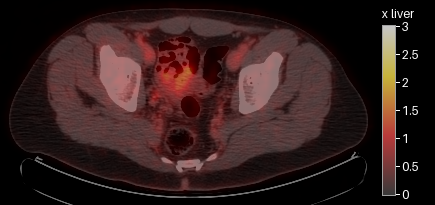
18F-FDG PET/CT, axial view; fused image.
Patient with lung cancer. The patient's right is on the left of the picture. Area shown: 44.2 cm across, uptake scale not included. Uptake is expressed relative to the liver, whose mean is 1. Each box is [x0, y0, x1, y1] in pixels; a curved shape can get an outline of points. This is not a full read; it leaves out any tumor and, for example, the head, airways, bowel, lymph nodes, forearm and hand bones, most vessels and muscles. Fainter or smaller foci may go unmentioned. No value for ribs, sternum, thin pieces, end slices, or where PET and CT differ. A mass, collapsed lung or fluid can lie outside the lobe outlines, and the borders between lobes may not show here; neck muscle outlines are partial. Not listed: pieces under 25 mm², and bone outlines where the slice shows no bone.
Pelvic level.
[{"structure": "left external iliac artery", "location": "[239, 44, 248, 53]"}, {"structure": "right external iliac artery", "location": "[135, 38, 141, 45]"}, {"structure": "left external iliac vein", "location": "[227, 51, 241, 69]"}, {"structure": "right external iliac vein", "location": "[142, 45, 154, 65]"}, {"structure": "left gluteus maximus", "location": "[218, 118, 320, 167]", "uptake": "about 0.2 x liver"}, {"structure": "right gluteus maximus", "location": "[58, 109, 163, 168]", "uptake": "about 0.2 x liver"}, {"structure": "left gluteus medius", "location": "[273, 59, 327, 121]", "uptake": "about 0.2 x liver"}, {"structure": "right gluteus medius", "location": "[48, 55, 89, 115]", "uptake": "about 0.3 x liver"}, {"structure": "left gluteus minimus", "location": "outline 292,53 297,53 300,57 296,84 285,101 266,111 282,83 288,58", "uptake": "about 0.2 x liver"}, {"structure": "right gluteus minimus", "location": "[77, 47, 112, 104]", "uptake": "about 0.3 x liver"}, {"structure": "left iliopsoas muscle", "location": "[241, 32, 290, 64]", "uptake": "about 0.2 x liver"}, {"structure": "right iliopsoas muscle", "location": "[90, 26, 141, 61]", "uptake": "about 0.3 x liver"}, {"structure": "left iliac bone", "location": "[239, 53, 281, 113]", "uptake": "about 0.3 x liver"}, {"structure": "right iliac bone and acetabulum", "location": "[100, 46, 139, 111]", "uptake": "about 0.5 x liver"}, {"structure": "sacrum", "location": "[176, 160, 203, 170] and [206, 154, 216, 160] and [162, 158, 171, 162]"}]